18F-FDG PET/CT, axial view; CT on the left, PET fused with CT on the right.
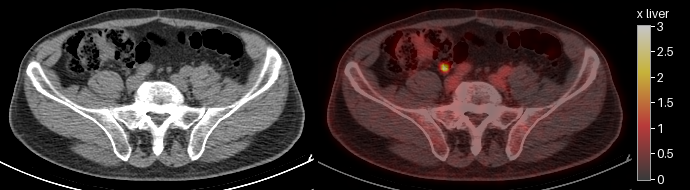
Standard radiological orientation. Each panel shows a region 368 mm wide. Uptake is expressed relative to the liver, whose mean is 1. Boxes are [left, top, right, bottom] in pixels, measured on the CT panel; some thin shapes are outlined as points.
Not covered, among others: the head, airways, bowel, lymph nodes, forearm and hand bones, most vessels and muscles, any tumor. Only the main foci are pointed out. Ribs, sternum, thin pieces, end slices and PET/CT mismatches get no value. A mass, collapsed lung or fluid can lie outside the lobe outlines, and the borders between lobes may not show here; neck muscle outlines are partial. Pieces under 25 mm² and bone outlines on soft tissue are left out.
Pelvic level.
Outlined structures:
- Left iliac artery: [181, 66, 191, 75]
- Right iliac artery: [137, 63, 153, 74]
- Left iliac vein: [170, 74, 187, 90]
- Right iliac vein: [126, 74, 142, 89]
- Left deep back muscles: [163, 136, 186, 165]; mean uptake 0.3 times the liver's
- Right deep back muscles: [131, 134, 152, 165]; mean uptake 0.2 times the liver's
- Left gluteus maximus: [206, 142, 246, 160]; mean uptake 0.2 times the liver's
- Right gluteus maximus: [71, 144, 112, 164]; mean uptake 0.2 times the liver's
- Left gluteus medius: outline 280,79 285,83 283,104 268,125 227,142 211,142 211,137 222,124 265,97; mean uptake 0.2 times the liver's
- Right gluteus medius: outline 29,89 60,109 100,129 105,134 107,143 88,143 60,134 44,125 28,104 26,91; mean uptake 0.3 times the liver's
- Left iliopsoas: [188, 66, 261, 105]; mean uptake 0.2 times the liver's
- Right iliopsoas: [52, 71, 121, 107]; mean uptake 0.3 times the liver's
- Left ilium: outline 269,48 280,58 276,79 268,88 222,119 207,136 201,154 192,159 188,147 194,127 209,109 232,105 256,86 262,76; mean uptake 0.4 times the liver's
- Right ilium: outline 32,62 38,63 46,79 59,94 76,105 108,110 122,129 130,148 126,160 115,153 111,140 94,121 36,89 27,73; mean uptake 0.5 times the liver's
- Sacrum: outline 137,100 158,105 178,104 189,108 203,108 203,113 186,128 169,123 159,150 149,127 129,128 111,113 112,108 132,105; mean uptake 0.5 times the liver's
- Vertebra: [138, 82, 181, 100]
Further areas of uptake in the abdomen or pelvis: [124, 65, 129, 70]; peak uptake 2.6 times the liver's mean.